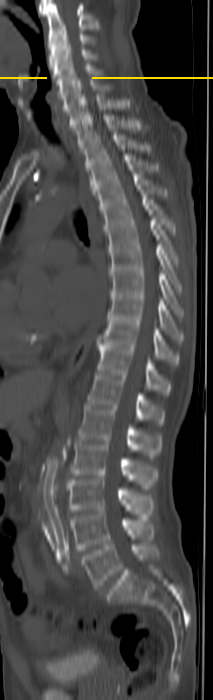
Sagittal CT along the spine; the yellow line, broken over the vertebra, marks the level of the next picture.
Level: C5.
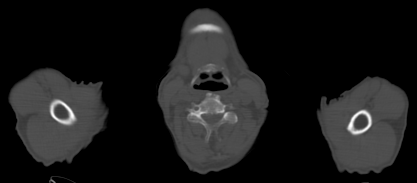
CT, axial slice, bone window.
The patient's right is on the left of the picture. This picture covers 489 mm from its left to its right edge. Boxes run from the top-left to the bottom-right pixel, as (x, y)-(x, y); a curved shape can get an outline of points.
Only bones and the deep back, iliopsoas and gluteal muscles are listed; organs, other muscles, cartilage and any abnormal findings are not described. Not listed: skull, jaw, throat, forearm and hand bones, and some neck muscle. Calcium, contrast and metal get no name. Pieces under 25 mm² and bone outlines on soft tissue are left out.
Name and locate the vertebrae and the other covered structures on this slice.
Labeled structures:
- C5 vertebra: outline (216, 96) (224, 105) (230, 104) (232, 108) (226, 105) (221, 113) (200, 115) (211, 129) (206, 140) (206, 128) (199, 122) (189, 121) (187, 109) (193, 107) (192, 103) (198, 105) (207, 97) and (218, 116)-(236, 125)
- Part of C6: (224, 112)-(236, 117)
- Left humerus: (347, 109)-(372, 135)
- Right humerus: (49, 99)-(75, 125)